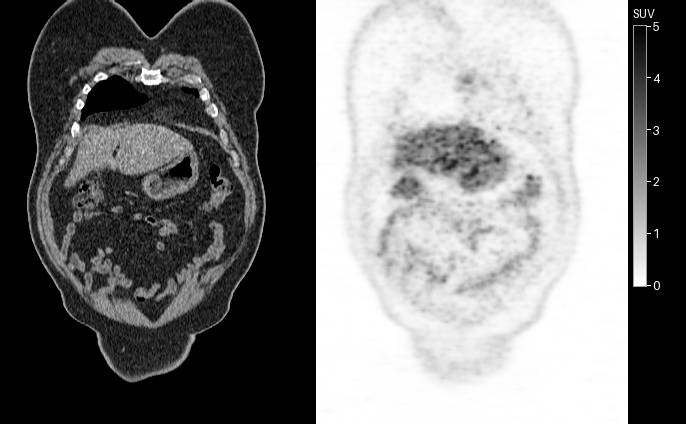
FDG PET/CT, coronal reformat; left: CT; right: PET, darker meaning more uptake.
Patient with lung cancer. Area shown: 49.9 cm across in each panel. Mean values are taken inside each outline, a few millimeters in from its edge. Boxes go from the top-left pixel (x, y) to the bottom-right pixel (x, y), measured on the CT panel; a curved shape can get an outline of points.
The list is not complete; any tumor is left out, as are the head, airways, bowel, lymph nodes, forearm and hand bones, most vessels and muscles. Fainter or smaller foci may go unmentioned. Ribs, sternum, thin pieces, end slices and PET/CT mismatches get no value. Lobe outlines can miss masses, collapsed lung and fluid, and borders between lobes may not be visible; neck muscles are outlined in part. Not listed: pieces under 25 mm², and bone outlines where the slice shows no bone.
The plane lies in the front part of the trunk.
Liver, (63, 124) to (192, 187), SUVmean 2.6. The right middle lobe is at (80, 77) to (146, 119), SUVmean 0.2. Left upper lobe at (192, 90) to (198, 95) and (186, 88) to (190, 91). The stomach is at (141, 152) to (198, 200), SUVmean 1.9; in or next to it: peak SUV 4.4 in this picture. Sternum: (141, 68) to (160, 83). Right ribs at (94, 73) to (105, 80) and (82, 84) to (89, 93) and (76, 99) to (82, 108) and (71, 122) to (78, 136). Left ribs at (200, 90) to (208, 98) and (212, 105) to (217, 115).